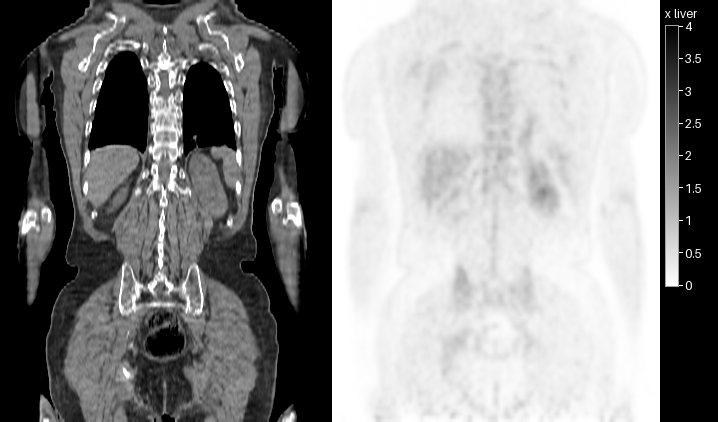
18F-FDG PET/CT, coronal slice; left: CT; right: PET, darker meaning more uptake.
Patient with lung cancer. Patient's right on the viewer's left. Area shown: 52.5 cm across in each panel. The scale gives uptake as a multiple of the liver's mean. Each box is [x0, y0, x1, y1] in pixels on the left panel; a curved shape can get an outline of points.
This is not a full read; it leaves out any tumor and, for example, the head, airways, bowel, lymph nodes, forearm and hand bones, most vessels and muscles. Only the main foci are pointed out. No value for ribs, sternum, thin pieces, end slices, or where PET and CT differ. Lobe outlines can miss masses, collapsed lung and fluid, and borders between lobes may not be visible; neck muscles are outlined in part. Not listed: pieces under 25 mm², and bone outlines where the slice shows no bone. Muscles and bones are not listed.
The plane lies in the back part of the trunk.
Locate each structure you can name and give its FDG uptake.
[{"structure": "left kidney", "location": "[190, 156, 227, 215]", "uptake": "mean uptake 1.1 times the liver's"}, {"structure": "right kidney", "location": "[108, 194, 123, 212]"}, {"structure": "liver", "location": "[89, 147, 138, 208]", "uptake": "mean uptake on this slice 0.9 times the whole liver's mean"}, {"structure": "left lower lobe", "location": "[183, 59, 235, 155]", "uptake": "mean uptake 0.5 times the liver's"}, {"structure": "right lower lobe", "location": "[89, 56, 148, 152]", "uptake": "mean uptake 0.3 times the liver's"}, {"structure": "right upper lobe", "location": "[107, 53, 133, 71]"}, {"structure": "spleen", "location": "[211, 147, 236, 187]", "uptake": "mean uptake 0.7 times the liver's"}]